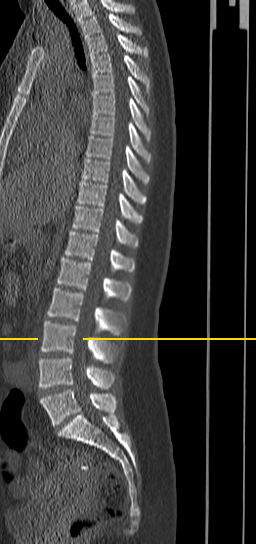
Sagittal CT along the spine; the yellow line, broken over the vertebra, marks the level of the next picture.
Level: L3.
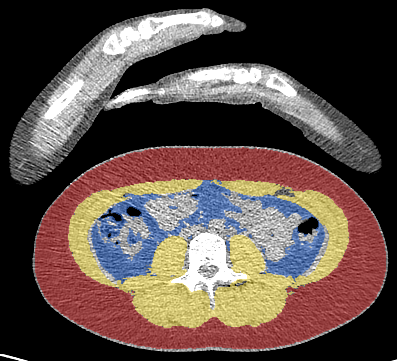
Transverse CT slice, soft-tissue window, with three tissues tinted.
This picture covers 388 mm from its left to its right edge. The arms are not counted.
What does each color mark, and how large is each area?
Yellow: skeletal muscle, 143 cm²
Blue: visceral fat, 69 cm²
Red: subcutaneous fat, 250 cm²